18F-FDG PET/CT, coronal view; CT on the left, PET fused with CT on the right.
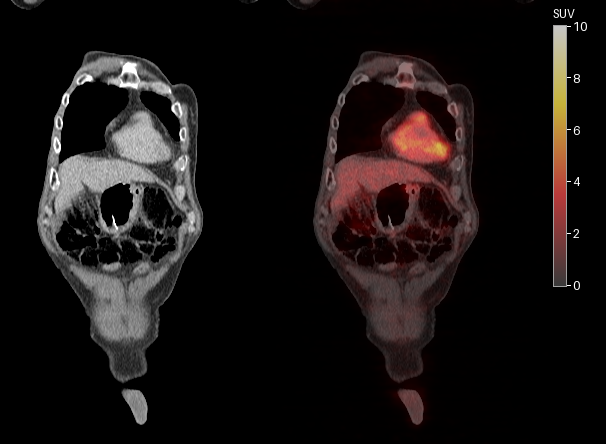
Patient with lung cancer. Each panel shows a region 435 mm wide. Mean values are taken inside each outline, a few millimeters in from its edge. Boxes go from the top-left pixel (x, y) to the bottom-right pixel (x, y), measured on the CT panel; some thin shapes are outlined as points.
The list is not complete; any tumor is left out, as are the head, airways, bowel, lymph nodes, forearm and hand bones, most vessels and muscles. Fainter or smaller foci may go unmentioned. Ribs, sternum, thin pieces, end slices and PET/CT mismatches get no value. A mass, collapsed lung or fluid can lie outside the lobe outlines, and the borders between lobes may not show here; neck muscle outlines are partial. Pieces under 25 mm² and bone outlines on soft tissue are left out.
The plane lies in the front part of the trunk.
Gallbladder at (57, 210) to (63, 224). The liver is at (54, 154) to (154, 209), mean SUV 2.0. Middle lobe of the right lung, (59, 109) to (115, 158), mean SUV 0.3. The upper lobe of the left lung is at (141, 92) to (179, 140), mean SUV 0.4. Upper lobe of the right lung (65, 81) to (126, 111): mean SUV 0.3. The stomach with its contents is at (98, 182) to (141, 233), mean SUV 0.7. Heart muscle (157, 141) to (170, 158): SUV up to 6.6 here. Right ventricle (113, 111) to (162, 164): mean SUV 3.6. The sternum is at (119, 64) to (138, 87). Right ribs at (76, 75) to (91, 81) and (61, 94) to (67, 104) and (54, 118) to (61, 126) and (53, 139) to (60, 151) and (50, 167) to (57, 186). The left ribs are at (172, 103) to (181, 115) and (180, 127) to (185, 140) and (185, 155) to (187, 160).